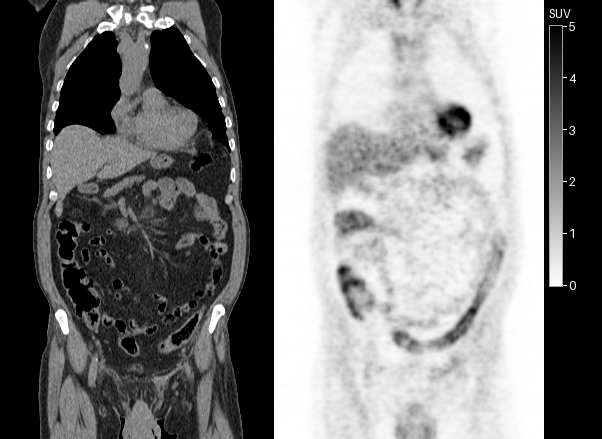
PET/CT with FDG, coronal reformat; left: CT; right: PET, darker meaning more uptake.
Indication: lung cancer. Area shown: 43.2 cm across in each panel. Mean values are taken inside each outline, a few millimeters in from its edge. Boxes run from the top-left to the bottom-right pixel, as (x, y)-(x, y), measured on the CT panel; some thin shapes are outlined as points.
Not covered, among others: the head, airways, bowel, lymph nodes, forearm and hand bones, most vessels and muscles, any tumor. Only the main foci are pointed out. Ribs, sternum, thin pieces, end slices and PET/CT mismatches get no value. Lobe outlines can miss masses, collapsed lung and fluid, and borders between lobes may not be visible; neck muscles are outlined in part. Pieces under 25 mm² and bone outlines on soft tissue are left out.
The plane lies in the front part of the trunk.
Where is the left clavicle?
At (141, 6)-(152, 14).
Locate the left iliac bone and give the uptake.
At (208, 304)-(223, 333); mean SUV 0.9.
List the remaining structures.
Right ventricle: (130, 94)-(177, 149); mean SUV 1.4, below the liver
Left external iliac or femoral artery: (185, 362)-(191, 376)
Stomach with its contents: (150, 154)-(172, 168); mean SUV 1.5, below the liver
Upper lobe of the right lung: (60, 32)-(120, 100); mean SUV 0.3, well below the liver
Left ribs: (163, 17)-(172, 27) and (184, 36)-(188, 42) and (195, 54)-(205, 67) and (211, 77)-(218, 87) and (218, 98)-(223, 106) and (225, 118)-(230, 127) and (228, 139)-(233, 149) and (231, 169)-(234, 181)
Right iliopsoas muscle: (68, 328)-(86, 370); mean SUV 0.8
Right external iliac or femoral artery: (88, 356)-(97, 384)
Heart muscle: (161, 105)-(198, 145); mean SUV 3.1, above the liver
Right atrium: (110, 98)-(129, 134); mean SUV 1.1, below the liver
Right iliac bone: (55, 310)-(67, 333); mean SUV 0.8
Left iliopsoas muscle: (194, 317)-(210, 369); mean SUV 1.0
Upper lobe of the left lung: (150, 28)-(228, 147); mean SUV 0.4, well below the liver
Pancreas: outline (133, 174) (139, 174) (144, 177) (141, 178) (141, 181) (133, 181) (127, 187) (121, 188) (115, 194) (103, 196) (106, 189) (111, 188) (126, 176) (132, 176) and (116, 219)-(125, 226); mean SUV 1.0, below the liver
Pulmonary artery: (142, 86)-(160, 95); mean SUV 1.0, below the liver
Sternum: (136, 11)-(153, 27) and (124, 13)-(130, 23)
Right clavicle: (108, 6)-(122, 23); mean SUV 0.9
Right ribs: (98, 23)-(108, 33) and (84, 38)-(91, 46) and (67, 58)-(75, 68) and (57, 81)-(62, 89) and (53, 101)-(58, 110) and (48, 120)-(53, 130) and (46, 141)-(52, 151) and (46, 167)-(50, 177) and (49, 191)-(54, 196)
Middle lobe of the right lung: (53, 98)-(116, 134); mean SUV 0.4, well below the liver
Liver: (51, 135)-(155, 215); mean SUV 2.0
Left ventricle: (171, 111)-(193, 136); mean SUV 3.9, above the liver
Aorta: (119, 43)-(149, 95); mean SUV 1.1, below the liver
There is a focus of increased uptake in the lower neck, near the midline, next to the right clavicle (SUV up to 4.7 here), at (116, 0)-(125, 7).
Further areas of uptake in the abdomen or pelvis: (65, 268)-(70, 273), (76, 281)-(83, 284), (69, 283)-(73, 290) and (195, 308)-(201, 314); highest among them: SUV up to 4.7 here.